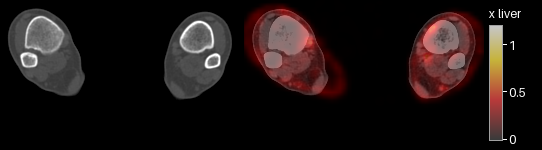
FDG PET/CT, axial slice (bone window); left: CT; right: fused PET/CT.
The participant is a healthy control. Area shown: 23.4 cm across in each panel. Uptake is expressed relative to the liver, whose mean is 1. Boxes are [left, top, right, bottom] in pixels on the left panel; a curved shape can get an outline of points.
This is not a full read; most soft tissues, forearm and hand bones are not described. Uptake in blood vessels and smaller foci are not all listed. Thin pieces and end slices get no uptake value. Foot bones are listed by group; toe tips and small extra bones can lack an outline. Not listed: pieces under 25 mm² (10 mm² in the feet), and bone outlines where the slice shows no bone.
Lower legs.
Outlined structures:
Left fibula: [204, 52, 220, 69]; about 0.1 x liver
Right fibula: [20, 51, 38, 68]; about 0.1 x liver
Left tibia: [179, 20, 214, 54]; about 0.1 x liver
Right tibia: [24, 15, 64, 55]; about 0.1 x liver